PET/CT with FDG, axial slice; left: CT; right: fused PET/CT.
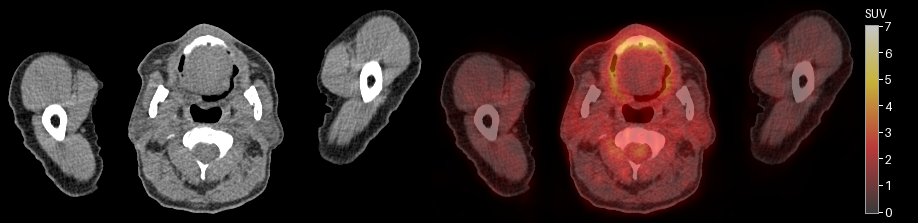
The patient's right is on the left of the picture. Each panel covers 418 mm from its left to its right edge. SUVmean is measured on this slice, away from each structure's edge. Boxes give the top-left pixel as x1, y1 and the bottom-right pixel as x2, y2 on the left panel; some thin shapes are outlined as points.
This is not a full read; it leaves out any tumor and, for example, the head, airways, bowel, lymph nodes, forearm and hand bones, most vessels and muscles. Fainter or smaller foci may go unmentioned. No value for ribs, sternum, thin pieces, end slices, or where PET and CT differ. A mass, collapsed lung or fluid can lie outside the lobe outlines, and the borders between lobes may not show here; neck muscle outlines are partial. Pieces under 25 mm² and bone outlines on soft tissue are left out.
Level of the upper cervical spine.
Left humerus x1=360 y1=60 x2=381 y2=102: mean SUV 0.7. Right humerus x1=42 y1=104 x2=66 y2=140: mean SUV 0.7. The cervical vertebrae (parts of two levels) are at x1=189 y1=128 x2=231 y2=154 and x1=184 y1=133 x2=188 y2=144 and x1=198 y1=162 x2=206 y2=178, mean SUV 2.2.
Focal uptake at the level of the upper neck, over 4 cm in front of the spine, near the midline, at x1=204 y1=39 x2=221 y2=47: SUV up to 4.6 here.